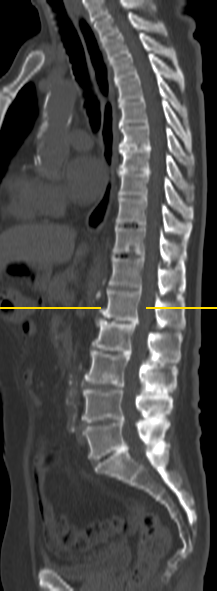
Sagittal CT along the spine; the yellow line, broken over the vertebra, marks the level of the next picture.
The line runs through the body of L1.
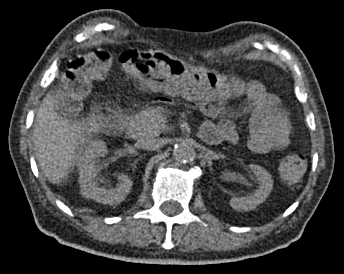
Axial CT, soft-tissue window.
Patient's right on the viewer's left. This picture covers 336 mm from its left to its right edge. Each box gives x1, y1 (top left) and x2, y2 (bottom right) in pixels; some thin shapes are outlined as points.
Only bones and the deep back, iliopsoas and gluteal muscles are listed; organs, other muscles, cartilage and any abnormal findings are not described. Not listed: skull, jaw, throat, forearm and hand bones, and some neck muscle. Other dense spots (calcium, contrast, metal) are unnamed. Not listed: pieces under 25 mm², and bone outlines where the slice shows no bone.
On this slice:
- L1 vertebra: outline 164,168 187,171 194,177 186,206 188,212 197,218 184,223 176,221 171,225 171,247 163,246 167,233 164,220 153,221 147,216 134,215 154,205 153,184
- Left 8th rib: x1=295 y1=87 x2=306 y2=101
- Left 9th rib: x1=307 y1=113 x2=314 y2=129
- Left 10th rib: x1=314 y1=153 x2=317 y2=169
- Left 11th rib: x1=284 y1=202 x2=297 y2=215
- Left 12th rib: x1=230 y1=227 x2=249 y2=232
- Right 8th rib: x1=41 y1=67 x2=55 y2=86
- Right 9th rib: x1=27 y1=111 x2=32 y2=127
- Right 10th rib: x1=30 y1=157 x2=37 y2=175
- Right 11th rib: x1=56 y1=200 x2=71 y2=213
- Right 12th rib: x1=104 y1=217 x2=119 y2=223
- Left deep back muscles: x1=175 y1=224 x2=237 y2=250
- Right deep back muscles: x1=90 y1=220 x2=163 y2=244
- Left psoas: x1=197 y1=199 x2=202 y2=207
- Right psoas: x1=140 y1=194 x2=145 y2=202